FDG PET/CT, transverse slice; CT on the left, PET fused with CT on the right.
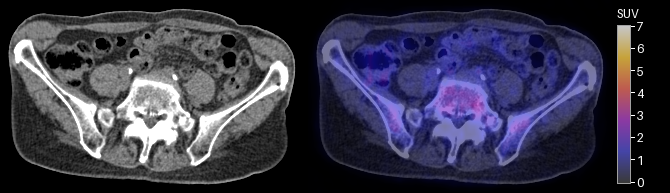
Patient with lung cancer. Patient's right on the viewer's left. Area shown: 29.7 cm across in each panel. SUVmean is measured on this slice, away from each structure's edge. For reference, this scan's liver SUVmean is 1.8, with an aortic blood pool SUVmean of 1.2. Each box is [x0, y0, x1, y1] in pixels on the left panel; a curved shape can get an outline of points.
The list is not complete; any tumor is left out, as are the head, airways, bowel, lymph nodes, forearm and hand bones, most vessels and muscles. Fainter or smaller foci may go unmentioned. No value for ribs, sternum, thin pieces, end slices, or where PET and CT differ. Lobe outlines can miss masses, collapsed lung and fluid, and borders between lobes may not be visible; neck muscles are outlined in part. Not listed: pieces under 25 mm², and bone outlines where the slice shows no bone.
The slice passes through the pelvis.
Anatomy and uptake:
- Left common iliac artery: [166, 68, 179, 80]
- Right iliac artery: [123, 66, 133, 73]
- Left iliac vein: [154, 69, 169, 79]
- Right iliac vein: [123, 74, 129, 90]
- Left deep back muscles: [152, 145, 185, 170]; SUVmean about 0.5
- Right deep back muscles: [106, 134, 140, 165]; SUVmean about 0.6
- Right gluteus maximus: [55, 132, 74, 145]
- Left gluteus medius: outline 272,92 279,94 279,100 256,127 225,145 217,145 224,129 238,115; SUVmean about 0.6
- Right gluteus medius: outline 20,66 36,75 60,101 76,123 76,133 69,133 37,104 24,84; SUVmean about 0.7
- Left psoas: [186, 72, 213, 104]; SUVmean about 0.9
- Left iliacus: [210, 101, 236, 113]
- Right psoas: [90, 65, 123, 94]; SUVmean about 0.9
- Right iliacus: [60, 81, 88, 99]
- Left ilium: outline 277,60 286,66 288,74 283,90 277,88 235,114 214,138 208,156 199,164 190,164 192,160 187,148 200,131 201,117 233,108 253,94; SUVmean about 1.3
- Right ilium: outline 23,38 31,41 37,59 57,85 84,103 94,105 94,125 103,137 99,157 92,156 81,144 80,129 66,103 39,74 30,70 22,60 15,60 13,51; SUVmean about 1.3
- Sacrum: [98, 108, 114, 127] and [181, 118, 194, 131]
- Vertebra: [117, 80, 188, 162]; SUVmean about 2.0